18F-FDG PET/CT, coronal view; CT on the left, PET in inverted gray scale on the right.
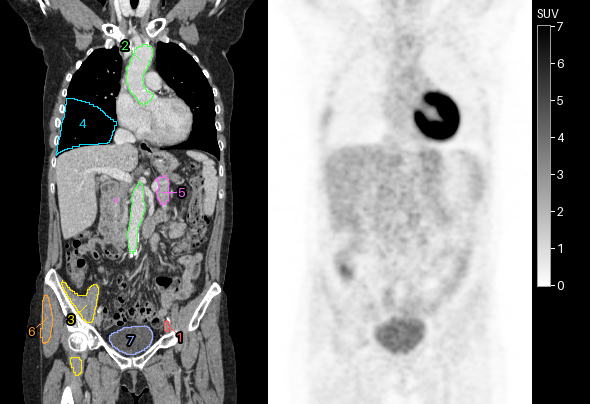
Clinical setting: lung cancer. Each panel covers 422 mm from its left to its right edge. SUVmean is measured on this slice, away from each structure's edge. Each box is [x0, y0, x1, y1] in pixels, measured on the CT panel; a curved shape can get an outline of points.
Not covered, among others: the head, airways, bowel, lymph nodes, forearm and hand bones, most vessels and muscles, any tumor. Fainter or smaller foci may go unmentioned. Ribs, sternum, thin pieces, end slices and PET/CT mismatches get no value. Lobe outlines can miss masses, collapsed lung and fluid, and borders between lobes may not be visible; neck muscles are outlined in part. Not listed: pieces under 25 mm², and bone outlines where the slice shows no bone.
The plane lies in the middle of the trunk.
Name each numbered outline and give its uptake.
1: left external iliac or femoral vein
2: aorta, mean SUV 1.6
3: right iliopsoas muscle, mean SUV 0.8
4: lower lobe of the right lung, mean SUV 0.4
5: pancreas, mean SUV 2.1
6: right gluteus medius, mean SUV 0.7
7: bladder, SUV up to 4.3 here
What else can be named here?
Liver: [56, 145, 136, 238]; mean SUV 2.0
Lower lobe of the left lung: [164, 136, 218, 158]; mean SUV 0.3
Middle lobe of the right lung: [67, 82, 119, 120]; mean SUV 0.5
Upper lobe of the left lung: [156, 41, 215, 138]; mean SUV 0.5
Upper lobe of the right lung: [70, 46, 121, 84]; mean SUV 0.5
Spleen: outline 187,150 202,153 213,162 212,165 217,177 217,191 215,192 215,204 210,215 205,214 203,209 205,190 204,179 201,174 202,162 188,155 186,153; mean SUV 1.6
Stomach with its contents: [148, 150, 177, 174]; mean SUV 2.4
Left lobe of the thyroid: [134, 0, 149, 16]; mean SUV 1.6
Right lobe of the thyroid: [119, 0, 133, 15]; mean SUV 1.5
Heart muscle: outline 169,94 184,100 192,113 192,124 189,133 184,139 175,143 164,143 158,140 148,127 149,111 158,130 164,137 176,137 185,129 187,120 185,108 177,101 158,98; above the display maximum of SUV 7
Right atrium: [115, 91, 147, 130]; mean SUV 1.6
Left ventricle: [148, 98, 186, 137]; above the display maximum of SUV 7
Right ventricle: [137, 124, 152, 136]
Left external iliac artery: [166, 315, 169, 321]
Right iliac artery: [97, 305, 100, 312]
Right common iliac artery: [128, 254, 132, 258]
Right external iliac vein: [95, 313, 100, 326]
IVC: [114, 128, 135, 148] and [119, 194, 127, 233]; mean SUV 1.2
Portal or splenic vein: [82, 167, 131, 181] and [152, 180, 157, 189]; mean SUV 1.9
Pulmonary artery: [144, 71, 160, 88]; mean SUV 1.6
Left gluteus medius: [208, 315, 215, 329]
Left gluteus minimus: [200, 299, 215, 333]; mean SUV 0.7
Right gluteus minimus: [49, 289, 62, 332]; mean SUV 0.6
Left iliopsoas muscle: outline 204,289 206,289 204,296 189,316 184,327 176,328 172,326 170,320 171,307 173,305 178,308 184,306 and [181, 344, 196, 369]; mean SUV 0.7
Left acetabulum and pubis: outline 175,329 180,331 180,336 173,345 157,348 147,358 142,367 134,366 134,357 139,357 145,353 164,334; mean SUV 0.8
Left iliac bone: outline 213,282 217,282 219,291 210,297 198,319 196,327 188,330 188,323; mean SUV 0.9
Right iliac bone, acetabulum and pubis: outline 49,269 55,269 55,275 60,286 81,319 94,328 109,349 122,357 128,358 130,366 120,367 102,344 90,349 83,335 68,330 67,318 56,293 45,281 45,276; mean SUV 1.1
Left clavicle: [147, 18, 165, 36]; mean SUV 0.6
Right clavicle: [102, 24, 122, 40]; mean SUV 0.7
Right femur: [68, 332, 86, 351] and [60, 386, 73, 403]; mean SUV 0.7
Right ribs: [104, 39, 110, 46] and [87, 48, 91, 54] and [75, 61, 80, 67] and [66, 74, 70, 79] and [62, 89, 66, 95] and [59, 104, 63, 111] and [54, 117, 59, 126] and [54, 135, 57, 144] and [52, 157, 55, 165] and [50, 183, 53, 191]
Left ribs: [166, 37, 168, 41] and [180, 42, 184, 48] and [193, 55, 198, 60] and [202, 69, 208, 76] and [213, 87, 217, 95] and [216, 104, 219, 112] and [214, 121, 219, 129] and [218, 140, 222, 148] and [219, 165, 222, 174] and [219, 189, 223, 196]
On PET there is increased uptake at [122, 327, 129, 332], [137, 339, 140, 343] and [144, 328, 149, 331], in or next to the bladder (highest among them: SUV up to 4.3 here).